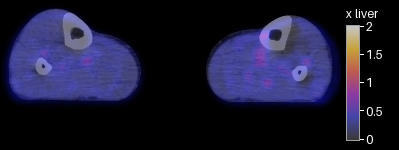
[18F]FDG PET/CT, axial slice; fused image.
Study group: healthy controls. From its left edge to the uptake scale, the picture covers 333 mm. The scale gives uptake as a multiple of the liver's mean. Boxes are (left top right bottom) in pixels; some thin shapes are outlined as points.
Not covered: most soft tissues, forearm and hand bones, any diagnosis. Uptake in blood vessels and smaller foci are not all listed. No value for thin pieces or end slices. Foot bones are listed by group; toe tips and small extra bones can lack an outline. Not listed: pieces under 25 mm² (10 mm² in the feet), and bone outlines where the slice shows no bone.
Lower legs.
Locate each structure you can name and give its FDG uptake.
[{"structure": "left fibula", "location": "(292 66 306 80)"}, {"structure": "right fibula", "location": "(36 58 50 74)"}, {"structure": "left tibia", "location": "(259 16 291 50)", "uptake": "about 0.2 x liver"}, {"structure": "right tibia", "location": "(62 13 92 49)", "uptake": "about 0.1 x liver"}]